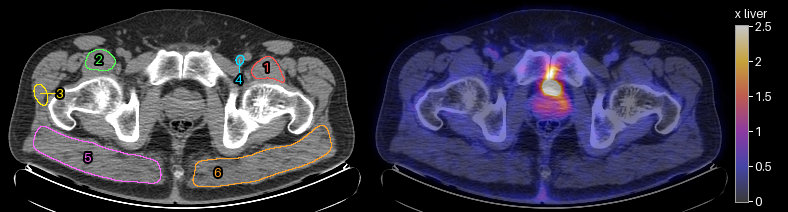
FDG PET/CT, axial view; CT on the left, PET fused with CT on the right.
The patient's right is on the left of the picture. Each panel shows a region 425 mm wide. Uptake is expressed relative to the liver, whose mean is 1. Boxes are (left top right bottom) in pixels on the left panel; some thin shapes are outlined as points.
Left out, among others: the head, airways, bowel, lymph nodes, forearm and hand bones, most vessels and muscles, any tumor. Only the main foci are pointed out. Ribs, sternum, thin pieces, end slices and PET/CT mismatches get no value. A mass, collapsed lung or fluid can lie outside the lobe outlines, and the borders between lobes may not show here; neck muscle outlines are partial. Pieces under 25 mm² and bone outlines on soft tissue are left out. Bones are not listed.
Pelvic level.
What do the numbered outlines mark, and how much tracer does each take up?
1: left iliopsoas, mean uptake 0.3 times the liver's
2: right iliopsoas, mean uptake 0.3 times the liver's
3: right gluteus medius
4: left femoral vein
5: right gluteus maximus, mean uptake 0.2 times the liver's
6: left gluteus maximus, mean uptake 0.2 times the liver's
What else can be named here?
Left femoral artery: (244 53 251 60)
Right femoral artery: (116 48 123 55)
Right femoral vein: (123 51 130 59)
Further areas of uptake in the abdomen or pelvis: (175 68 194 95); peak above 2.5 times the liver's mean, the top of the scale.